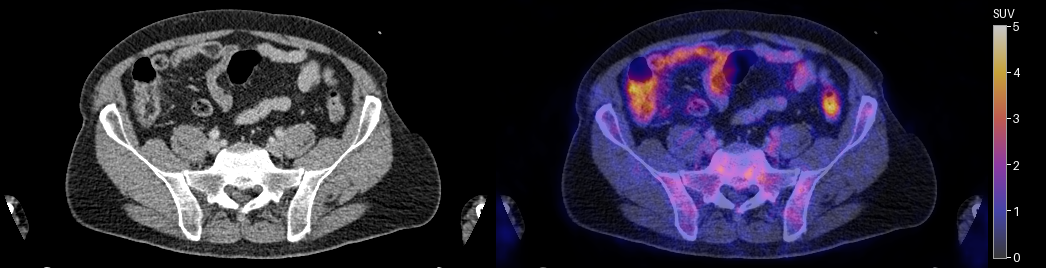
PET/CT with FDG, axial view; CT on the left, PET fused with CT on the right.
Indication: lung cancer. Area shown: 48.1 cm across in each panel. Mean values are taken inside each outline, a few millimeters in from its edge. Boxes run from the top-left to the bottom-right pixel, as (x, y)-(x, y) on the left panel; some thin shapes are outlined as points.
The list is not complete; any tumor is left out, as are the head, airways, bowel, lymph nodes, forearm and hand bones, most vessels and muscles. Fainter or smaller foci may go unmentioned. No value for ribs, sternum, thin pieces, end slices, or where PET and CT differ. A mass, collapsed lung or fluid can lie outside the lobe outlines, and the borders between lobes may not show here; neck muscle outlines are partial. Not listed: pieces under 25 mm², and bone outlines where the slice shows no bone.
Pelvic level.
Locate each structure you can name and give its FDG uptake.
| Structure | Location | Uptake |
|---|---|---|
| left iliac artery | (274, 129)-(283, 137) | - |
| right iliac artery | (208, 129)-(218, 137) | - |
| left iliac vein | (267, 140)-(283, 156) | - |
| right iliac vein | (207, 138)-(220, 153) | - |
| left deep back muscles | (248, 208)-(281, 241) | SUVmean 0.6 |
| right deep back muscles | (205, 211)-(238, 241) | SUVmean 0.6 |
| left gluteus maximus | (314, 203)-(364, 233) | SUVmean 0.4 |
| right gluteus maximus | (122, 203)-(177, 234) | SUVmean 0.5 |
| left gluteus medius | (316, 120)-(390, 210) | SUVmean 0.6 |
| right gluteus medius | outline (97, 129) (166, 189) (175, 206) (172, 213) (161, 213) (136, 201) (108, 176) (96, 157) (94, 137) | SUVmean 0.7 |
| left iliopsoas | (281, 106)-(360, 167) | SUVmean 0.7 |
| right iliopsoas | (125, 123)-(204, 170) | SUVmean 0.9 |
| left ilium | outline (367, 95) (380, 100) (377, 124) (369, 136) (348, 151) (320, 181) (310, 205) (309, 230) (298, 241) (290, 241) (287, 237) (288, 208) (305, 171) (326, 168) (350, 147) (358, 134) | SUVmean 1.5 |
| right ilium | outline (111, 103) (120, 114) (127, 139) (137, 151) (162, 171) (183, 174) (187, 188) (200, 206) (201, 233) (197, 241) (187, 237) (179, 225) (178, 206) (165, 181) (105, 130) (101, 111) | SUVmean 1.5 |
| sacrum | (184, 149)-(301, 214) | SUVmean 1.7 |